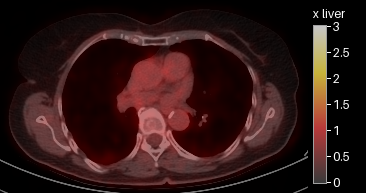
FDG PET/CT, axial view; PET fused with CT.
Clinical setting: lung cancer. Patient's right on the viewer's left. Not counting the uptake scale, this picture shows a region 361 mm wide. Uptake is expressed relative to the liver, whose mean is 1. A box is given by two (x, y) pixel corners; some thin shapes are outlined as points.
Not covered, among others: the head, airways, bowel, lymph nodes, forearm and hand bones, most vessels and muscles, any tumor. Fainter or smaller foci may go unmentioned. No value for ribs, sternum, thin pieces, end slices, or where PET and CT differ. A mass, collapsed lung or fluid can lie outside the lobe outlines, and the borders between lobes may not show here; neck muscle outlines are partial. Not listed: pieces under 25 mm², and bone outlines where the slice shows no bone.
The slice passes through the chest.
On this slice:
- Left lower lobe: (173, 109)-(246, 156); mean uptake 0.3 times the liver's
- Right lower lobe: (76, 114)-(137, 163); mean uptake 0.3 times the liver's
- Left upper lobe: (172, 40)-(251, 112); mean uptake 0.2 times the liver's
- Right upper lobe: (62, 39)-(157, 138); mean uptake 0.2 times the liver's
- Left atrium: (163, 94)-(173, 102)
- Aorta: (133, 60)-(162, 86) and (168, 110)-(189, 130); mean uptake 0.7 times the liver's
- Pulmonary artery: (162, 54)-(187, 80) and (121, 91)-(155, 106); mean uptake 0.7 times the liver's
- Left deep back muscles: (160, 151)-(189, 169); mean uptake 0.4 times the liver's
- Right deep back muscles: (129, 154)-(152, 171); mean uptake 0.4 times the liver's
- Left scapula: (245, 108)-(274, 140)
- Right scapula: (37, 116)-(70, 150)
- Sternum: (140, 37)-(168, 45)
- Vertebrae (parts of two levels): (141, 110)-(165, 134) and (160, 134)-(168, 146) and (142, 139)-(149, 148) and (142, 146)-(166, 160)
- Right ribs: (74, 39)-(96, 60) and (58, 99)-(61, 115) and (62, 124)-(67, 136) and (126, 134)-(141, 159) and (70, 141)-(77, 153) and (85, 159)-(104, 171)
- Left ribs: (208, 37)-(219, 44) and (248, 68)-(255, 80) and (252, 95)-(255, 105) and (245, 114)-(251, 129) and (168, 137)-(196, 159) and (223, 139)-(239, 157)